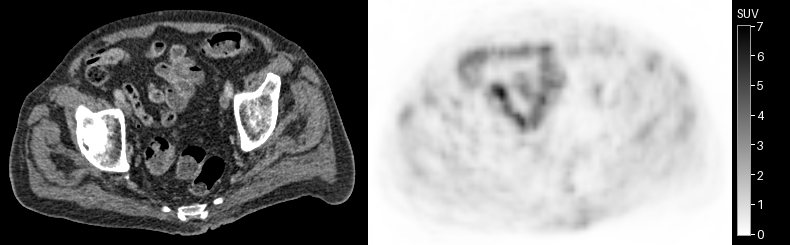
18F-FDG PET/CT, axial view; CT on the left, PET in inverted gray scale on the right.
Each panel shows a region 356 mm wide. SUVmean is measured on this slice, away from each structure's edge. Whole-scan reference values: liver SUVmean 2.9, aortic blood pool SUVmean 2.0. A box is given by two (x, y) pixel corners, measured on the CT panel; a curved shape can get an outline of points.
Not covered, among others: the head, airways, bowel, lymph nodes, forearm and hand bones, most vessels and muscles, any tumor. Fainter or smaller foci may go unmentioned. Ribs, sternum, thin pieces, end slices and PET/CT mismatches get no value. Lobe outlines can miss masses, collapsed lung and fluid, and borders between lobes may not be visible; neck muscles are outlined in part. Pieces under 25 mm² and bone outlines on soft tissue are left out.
Pelvis.
| Structure | Location | Uptake |
|---|---|---|
| left external iliac artery | (225, 79)-(232, 95) | - |
| right external iliac or femoral artery | (114, 89)-(122, 100) | - |
| left external iliac vein | (219, 92)-(229, 108) | - |
| right external iliac vein | (119, 101)-(130, 114) | - |
| left gluteus maximus | outline (323, 146) (329, 147) (333, 155) (333, 172) (329, 177) (299, 178) (246, 202) (231, 200) (231, 195) (239, 187) (271, 167) (287, 159) (309, 155) | SUVmean about 0.9 |
| right gluteus maximus | (37, 183)-(162, 217) | SUVmean about 0.8 |
| left gluteus medius | (273, 90)-(322, 155) | SUVmean about 1.5 |
| right gluteus medius | (29, 132)-(70, 183) | SUVmean about 1.3 |
| left gluteus minimus | (271, 79)-(304, 142) | SUVmean about 1.4 |
| right gluteus minimus | outline (48, 124) (56, 126) (65, 142) (78, 150) (90, 166) (76, 165) (59, 154) (46, 135) | SUVmean about 1.2 |
| left iliopsoas | (243, 56)-(290, 89) | SUVmean about 1.4 |
| right iliopsoas | (56, 89)-(110, 111) | SUVmean about 1.4 |
| left ilium | (234, 73)-(279, 151) | SUVmean about 0.9 |
| right ilium and acetabulum | (76, 107)-(129, 171) | SUVmean about 0.8 |
| sacrum | (177, 204)-(207, 218) and (214, 198)-(221, 203) and (163, 207)-(170, 211) | - |
There is also increased uptake at (125, 86)-(137, 100) (peak SUV 6.6 in this picture), outside the named organs.